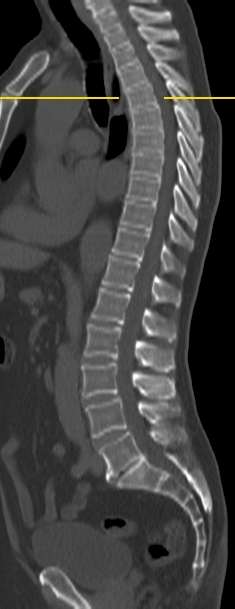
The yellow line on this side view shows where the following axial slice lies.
The line runs through the body of T5.
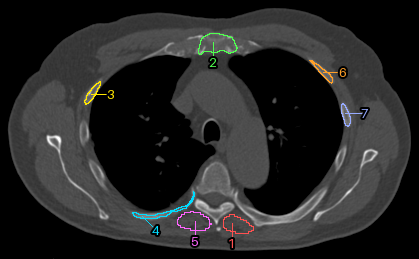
CT, axial slice, bone window.
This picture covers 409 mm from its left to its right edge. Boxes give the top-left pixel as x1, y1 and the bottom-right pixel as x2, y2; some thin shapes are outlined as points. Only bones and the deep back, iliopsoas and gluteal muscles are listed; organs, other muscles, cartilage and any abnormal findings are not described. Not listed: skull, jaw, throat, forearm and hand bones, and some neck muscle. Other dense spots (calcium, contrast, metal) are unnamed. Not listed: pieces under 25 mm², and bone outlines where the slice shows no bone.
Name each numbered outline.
1: left deep back muscles
2: sternum
3: right 3rd rib
4: right 6th rib
5: right deep back muscles
6: left 3rd rib
7: left 4th rib
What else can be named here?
T5 vertebra: x1=199 y1=162 x2=230 y2=196 and outline 198,199 214,209 222,208 229,203 233,203 234,207 215,222 205,211 195,207 195,202
Part of T6: x1=220 y1=202 x2=228 y2=207
Left 5th rib: x1=334 y1=147 x2=345 y2=170
Left 6th rib: outline 322,188 325,191 319,201 301,218 272,224 256,224 234,197 236,193 244,205 257,212 283,216 299,208
Right 2nd rib: x1=150 y1=45 x2=169 y2=56
Right 4th rib: x1=80 y1=122 x2=88 y2=145
Right 5th rib: x1=90 y1=161 x2=106 y2=189
Left scapula: outline 367,149 374,149 377,154 363,165 359,180 345,197 345,201 341,201 314,220 318,211 335,204 357,180 362,155
Right scapula: outline 47,135 58,135 61,138 60,155 68,176 96,201 108,218 101,218 95,203 68,180 57,151 46,140